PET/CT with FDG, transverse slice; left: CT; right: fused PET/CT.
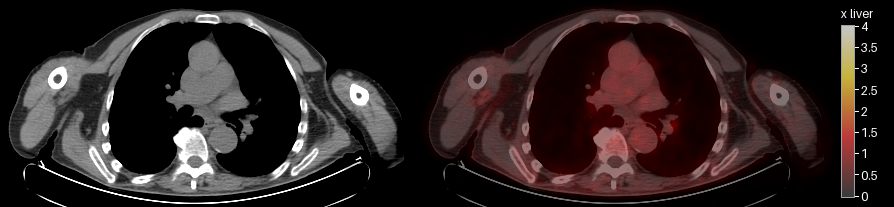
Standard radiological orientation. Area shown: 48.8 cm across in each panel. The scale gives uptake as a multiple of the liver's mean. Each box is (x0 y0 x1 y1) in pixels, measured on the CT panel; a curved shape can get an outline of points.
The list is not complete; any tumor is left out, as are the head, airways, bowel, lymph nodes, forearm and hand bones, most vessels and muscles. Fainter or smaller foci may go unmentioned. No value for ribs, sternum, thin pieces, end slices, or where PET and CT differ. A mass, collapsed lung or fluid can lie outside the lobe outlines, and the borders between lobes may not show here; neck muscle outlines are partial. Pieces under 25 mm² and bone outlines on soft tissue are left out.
Thoracic level.
| Structure | Location | Uptake |
|---|---|---|
| left lower lobe | (217 130 287 176) and (236 127 240 134) | mean uptake 0.4 times the liver's |
| right lower lobe | (110 108 203 173) | mean uptake 0.3 times the liver's |
| left upper lobe | (214 24 299 151) | mean uptake 0.2 times the liver's |
| right upper lobe | (109 24 212 129) | mean uptake 0.2 times the liver's |
| aorta | (188 43 218 71) and (209 125 236 153) | mean uptake 0.8 times the liver's |
| pulmonary artery | (176 63 232 104) and (245 123 251 131) | mean uptake 0.7 times the liver's |
| left deep back muscles | (199 175 233 188) | mean uptake 0.4 times the liver's |
| right deep back muscles | (163 174 189 188) | - |
| left humerus | (350 84 368 105) | mean uptake 0.2 times the liver's |
| right humerus | (48 67 66 88) | mean uptake 0.3 times the liver's |
| left scapula | outline 314,149 317,150 317,153 311,161 297,173 292,174 292,169 | - |
| right scapula | outline 91,147 95,148 107,170 114,176 113,181 109,181 95,164 90,155 | - |
| sternum | (196 14 219 23) | - |
| vertebrae (parts of two levels) | (180 131 207 161) and (172 165 212 178) and (191 180 195 188) | mean uptake 0.9 times the liver's |
| right ribs | (132 25 158 48) and (107 90 113 109) and (103 122 108 135) and (103 143 109 152) and (112 160 121 171) and (133 175 153 183) | - |
| left ribs | (250 23 267 34) and (285 59 295 78) and (300 99 306 112) and (298 122 306 133) and (292 140 302 152) and (272 161 288 178) | - |